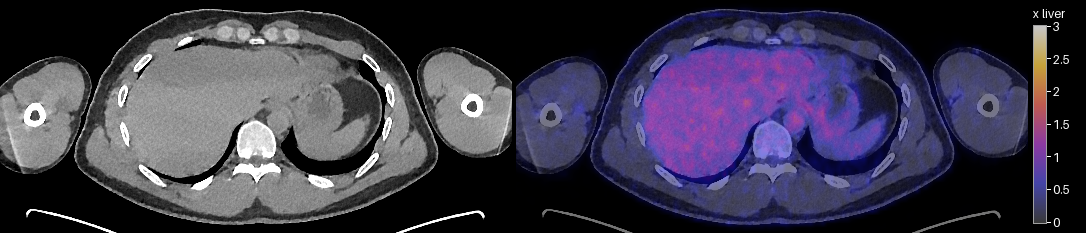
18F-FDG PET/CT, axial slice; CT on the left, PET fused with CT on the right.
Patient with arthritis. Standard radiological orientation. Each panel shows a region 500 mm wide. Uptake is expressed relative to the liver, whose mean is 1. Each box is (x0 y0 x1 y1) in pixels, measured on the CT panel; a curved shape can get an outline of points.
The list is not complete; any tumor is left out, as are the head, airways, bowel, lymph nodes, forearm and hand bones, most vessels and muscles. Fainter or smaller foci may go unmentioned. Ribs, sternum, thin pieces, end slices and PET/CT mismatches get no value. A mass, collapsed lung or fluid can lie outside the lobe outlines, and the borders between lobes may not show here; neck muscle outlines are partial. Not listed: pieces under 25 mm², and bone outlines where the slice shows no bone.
Lower chest and upper abdomen.
[{"structure": "liver", "location": "(126 44 304 177)", "uptake": "here 1.0 times the whole liver's mean"}, {"structure": "lower lobe of the left lung", "location": "outline 382,126 366,162 340,174 304,171 282,149 282,143 291,133 292,145 299,155 313,163 340,163 363,153 and (379 86 386 100)"}, {"structure": "lower lobe of the right lung", "location": "outline 233,136 234,143 231,151 211,175 194,183 181,183 176,180 203,175 217,166 229,149"}, {"structure": "upper lobe of the left lung", "location": "(359 61 378 85)"}, {"structure": "spleen", "location": "(296 113 370 160)", "uptake": "about 0.7 x liver"}, {"structure": "stomach with its contents", "location": "(284 70 344 135)", "uptake": "about 0.7 x liver"}, {"structure": "aorta", "location": "(267 110 287 131)", "uptake": "about 1.1 x liver"}, {"structure": "IVC", "location": "(235 98 252 119)", "uptake": "about 0.8 x liver"}, {"structure": "left paraspinal muscles", "location": "(261 175 322 207)", "uptake": "about 0.2 x liver"}, {"structure": "right paraspinal muscles", "location": "(197 175 251 209)", "uptake": "about 0.2 x liver"}, {"structure": "left humerus", "location": "(462 93 483 117)", "uptake": "about 0.1 x liver"}, {"structure": "right humerus", "location": "(23 103 45 126)", "uptake": "about 0.1 x liver"}, {"structure": "vertebra", "location": "(236 121 275 157) and (236 164 278 183)", "uptake": "about 0.7 x liver"}, {"structure": "right ribs", "location": "(178 39 185 44) and (134 54 150 70) and (118 85 126 106) and (121 122 128 146) and (140 165 165 186) and (192 176 212 189)"}, {"structure": "left ribs", "location": "(363 54 379 70) and (385 84 393 106) and (383 118 391 140) and (355 153 377 177) and (308 175 334 187)"}]